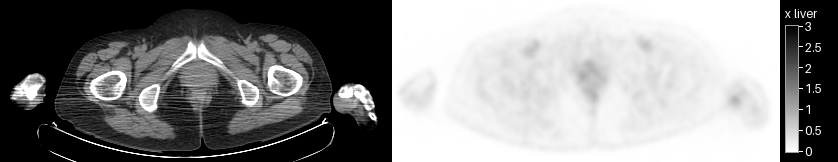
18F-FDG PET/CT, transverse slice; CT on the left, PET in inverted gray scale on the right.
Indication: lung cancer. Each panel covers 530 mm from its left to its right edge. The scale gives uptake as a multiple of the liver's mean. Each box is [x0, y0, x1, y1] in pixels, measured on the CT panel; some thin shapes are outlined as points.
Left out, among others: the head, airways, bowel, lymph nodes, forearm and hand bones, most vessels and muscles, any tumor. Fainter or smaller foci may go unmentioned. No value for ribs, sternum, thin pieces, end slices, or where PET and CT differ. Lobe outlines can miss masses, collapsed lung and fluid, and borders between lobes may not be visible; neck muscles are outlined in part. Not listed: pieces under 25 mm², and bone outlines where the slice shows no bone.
The slice passes through the pelvis.
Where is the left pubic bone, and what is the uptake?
Outline 201,42 227,70 221,69 198,56 198,45; mean uptake 0.4 times the liver's.
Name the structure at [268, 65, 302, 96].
Left femur, mean uptake 0.3 times the liver's.
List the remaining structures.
Left iliopsoas: [265, 53, 274, 65]
Left ischium: [237, 80, 258, 105]; mean uptake 0.3 times the liver's
Right ischium: [139, 84, 159, 111]; mean uptake 0.4 times the liver's
Right gluteus maximus: [103, 105, 172, 137]; mean uptake 0.3 times the liver's
Right femur: [89, 70, 126, 100]; mean uptake 0.3 times the liver's
Right iliopsoas: [115, 57, 130, 70]; mean uptake 0.3 times the liver's
Left gluteus maximus: [230, 99, 301, 133]; mean uptake 0.2 times the liver's
Right pubic bone: outline 190,42 195,46 195,57 169,72 172,65 186,50; mean uptake 0.4 times the liver's